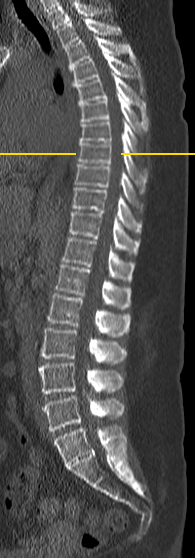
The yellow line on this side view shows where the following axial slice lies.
The line runs through the body of T8.
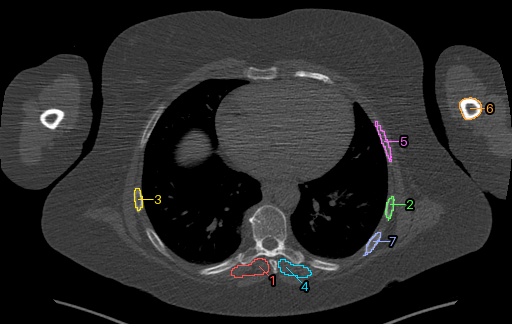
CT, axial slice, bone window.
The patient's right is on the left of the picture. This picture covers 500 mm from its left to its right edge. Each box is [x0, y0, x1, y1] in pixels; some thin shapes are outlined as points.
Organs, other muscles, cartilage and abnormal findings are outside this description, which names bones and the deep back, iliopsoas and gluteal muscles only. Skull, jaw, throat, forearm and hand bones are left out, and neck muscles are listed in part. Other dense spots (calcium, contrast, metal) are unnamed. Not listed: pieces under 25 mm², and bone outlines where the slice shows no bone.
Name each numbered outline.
1: right deep back muscles
2: left 6th rib
3: right 6th rib
4: left deep back muscles
5: left 5th rib
6: left humerus
7: left 7th rib
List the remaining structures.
Part of T7: [269, 259, 276, 271]
T8 vertebra: [240, 205, 300, 264]
Left 4th rib: [314, 73, 331, 83]
Left 8th rib: [308, 259, 337, 271] and [298, 252, 305, 260]
Right 5th rib: [141, 105, 163, 146]
Right 7th rib: [146, 228, 168, 255]
Right 8th rib: outline 241,252 243,253 239,261 227,269 214,274 200,274 200,270 203,268 216,267
Sternum: [246, 67, 276, 79]
Right humerus: [39, 108, 64, 129]